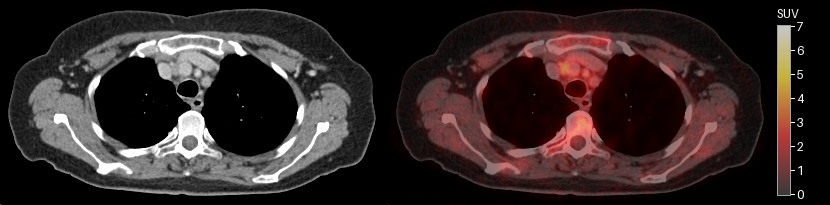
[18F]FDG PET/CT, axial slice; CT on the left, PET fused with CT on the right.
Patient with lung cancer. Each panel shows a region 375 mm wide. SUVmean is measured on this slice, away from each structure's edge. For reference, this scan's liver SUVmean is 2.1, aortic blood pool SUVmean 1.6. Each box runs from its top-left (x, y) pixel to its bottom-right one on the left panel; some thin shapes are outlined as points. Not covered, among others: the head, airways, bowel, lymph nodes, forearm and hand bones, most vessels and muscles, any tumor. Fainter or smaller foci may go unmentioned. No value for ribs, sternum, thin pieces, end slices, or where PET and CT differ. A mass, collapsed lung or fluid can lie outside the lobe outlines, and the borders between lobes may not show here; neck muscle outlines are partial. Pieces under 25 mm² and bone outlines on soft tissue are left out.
Thoracic level.
Left upper lobe, (201, 56) to (296, 155), SUVmean 0.4, well below the liver. The right upper lobe is at (95, 57) to (190, 147), SUVmean 0.4, well below the liver. Left deep back muscles (192, 156) to (222, 173): SUVmean 0.8. The right deep back muscles are at (155, 154) to (183, 172), SUVmean 0.9. The left scapula is at outline (320, 122) (327, 122) (328, 128) (315, 138) (306, 153) (284, 169) (276, 180) (258, 179) (260, 175) (273, 174) (290, 164) (310, 144). Right scapula at outline (55, 114) (66, 116) (76, 138) (99, 160) (105, 163) (121, 163) (128, 171) (117, 167) (105, 173) (99, 172) (97, 161) (74, 140) (64, 123) (54, 121). Sternum: (160, 35) to (223, 54). Vertebrae (parts of two levels) at (178, 111) to (194, 121) and outline (187, 113) (202, 116) (203, 143) (219, 151) (219, 158) (199, 152) (186, 156) (179, 150) (155, 155) (161, 147) (177, 140) (181, 119) (191, 118). Right ribs: (131, 42) to (148, 56) and (89, 77) to (99, 96) and (94, 124) to (103, 140) and outline (174, 129) (176, 130) (175, 137) (161, 143) (155, 151) (149, 150) (146, 153) (130, 156) (121, 153) (123, 150) (131, 150) (132, 148) (155, 146) (162, 142). Left ribs at (237, 47) to (245, 55) and (272, 65) to (287, 78) and (297, 105) to (302, 124) and (204, 130) to (212, 141) and (275, 137) to (294, 156).
There is a focus of increased uptake in the chest, near the midline (peak SUV 3.7 in this picture), at (172, 61) to (181, 72).